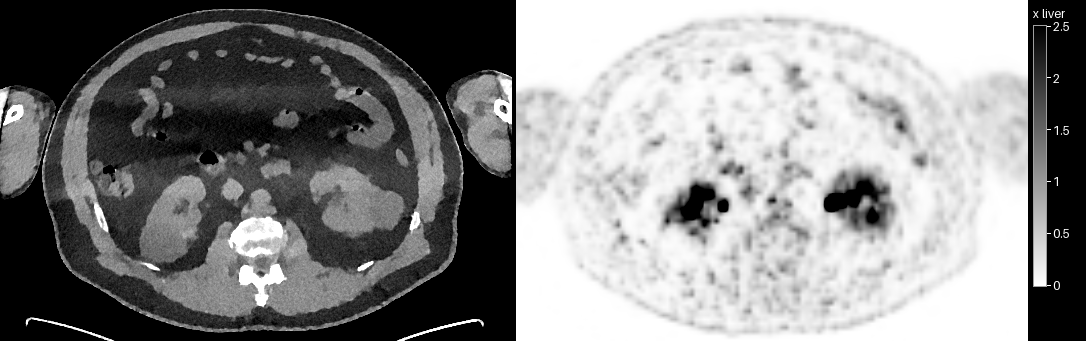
[18F]FDG PET/CT, axial slice; CT on the left, PET in inverted gray scale on the right.
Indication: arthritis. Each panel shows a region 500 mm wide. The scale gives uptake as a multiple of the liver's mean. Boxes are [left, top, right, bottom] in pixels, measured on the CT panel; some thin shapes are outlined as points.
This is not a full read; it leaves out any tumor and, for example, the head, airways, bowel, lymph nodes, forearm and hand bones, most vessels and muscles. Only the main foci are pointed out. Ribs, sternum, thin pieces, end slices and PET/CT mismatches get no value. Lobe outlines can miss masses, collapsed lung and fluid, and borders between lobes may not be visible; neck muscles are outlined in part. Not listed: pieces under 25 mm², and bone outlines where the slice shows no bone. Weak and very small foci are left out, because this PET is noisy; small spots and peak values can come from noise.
The slice passes through the abdomen.
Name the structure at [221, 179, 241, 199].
Inferior vena cava, mean uptake 1.3 times the liver's.
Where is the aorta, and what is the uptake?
At [250, 188, 271, 210]; mean uptake 1.0 times the liver's.
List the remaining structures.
Left deep back muscles: [272, 272, 354, 311]; mean uptake 0.3 times the liver's
Left ribs: [411, 212, 419, 228] and [358, 262, 373, 270]
Left kidney: [310, 165, 383, 232]; mean uptake 1.7 times the liver's
Right ribs: [94, 203, 106, 230] and [143, 263, 157, 270]
Right deep back muscles: [164, 275, 253, 313]; mean uptake 0.3 times the liver's
Vertebrae (parts of two levels): [230, 217, 284, 256] and [270, 263, 286, 282] and [238, 265, 251, 284] and [244, 271, 261, 284] and [264, 271, 278, 284] and [255, 290, 266, 305]; mean uptake 0.7 times the liver's
Right kidney: [143, 176, 205, 252]; mean uptake 1.6 times the liver's
Right psoas: [209, 225, 230, 265]; mean uptake 0.5 times the liver's
Pancreas: [232, 153, 244, 161]
Left psoas: [286, 222, 305, 259]; mean uptake 0.3 times the liver's
On PET there is increased uptake at [308, 179, 366, 211] and [349, 206, 363, 224], in or next to the left kidney (brightest of these: peak above 2.5 times the liver's mean, the top of the scale). Increased uptake in or close to the right kidney lies at [159, 184, 199, 226] and [201, 199, 212, 211]; brightest of these: peak above 2.5 times the liver's mean, the top of the scale.